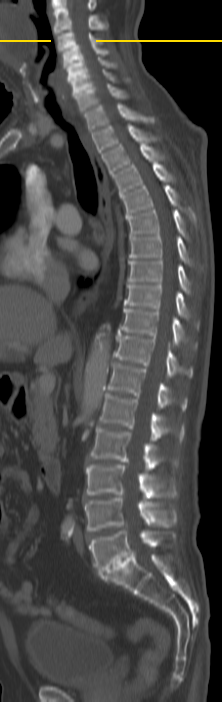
Sagittal CT along the spine; the yellow line, broken over the vertebra, marks the level of the next picture.
The line runs through the body of C3.
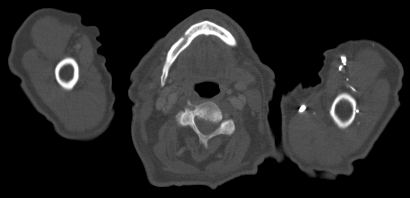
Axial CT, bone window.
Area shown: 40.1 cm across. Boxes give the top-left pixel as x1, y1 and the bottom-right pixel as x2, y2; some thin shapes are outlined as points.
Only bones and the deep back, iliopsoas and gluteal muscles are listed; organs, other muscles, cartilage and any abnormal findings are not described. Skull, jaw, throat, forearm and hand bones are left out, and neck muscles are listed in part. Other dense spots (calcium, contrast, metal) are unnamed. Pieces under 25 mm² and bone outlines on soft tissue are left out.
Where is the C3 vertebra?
Outline 189,101 195,106 212,101 220,110 218,120 194,117 195,126 202,135 212,134 221,124 231,133 210,137 206,146 199,142 195,130 189,125 181,125 176,119 176,115 189,106.
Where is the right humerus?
At x1=55 y1=57 x2=78 y2=91.
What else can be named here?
Left humerus: x1=330 y1=91 x2=358 y2=129
Part of C4: x1=221 y1=120 x2=234 y2=133